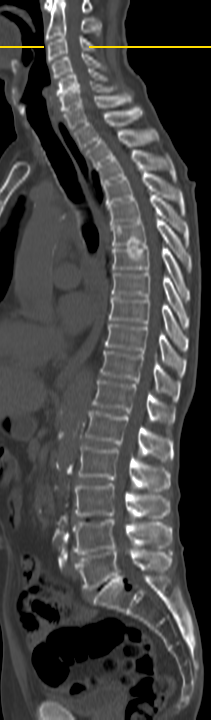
The yellow line on this side view shows where the following axial slice lies.
The slice is at C3.
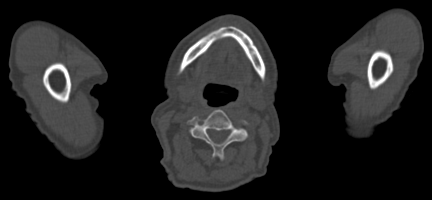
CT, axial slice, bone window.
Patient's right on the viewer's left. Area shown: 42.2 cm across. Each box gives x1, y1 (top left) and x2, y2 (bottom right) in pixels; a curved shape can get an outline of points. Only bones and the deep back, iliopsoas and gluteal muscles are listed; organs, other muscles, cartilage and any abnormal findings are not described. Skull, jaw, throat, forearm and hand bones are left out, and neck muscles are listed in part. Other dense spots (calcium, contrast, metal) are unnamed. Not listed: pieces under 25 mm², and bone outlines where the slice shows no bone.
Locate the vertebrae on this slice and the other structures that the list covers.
| Structure | Location |
|---|---|
| C3 vertebra | outline 213,110 221,110 235,129 246,132 243,140 229,142 223,149 223,158 213,157 213,147 203,138 193,137 190,132 193,126 187,123 197,116 200,119 197,123 201,126 |
| left humerus | x1=367 y1=48 x2=393 y2=90 |
| right humerus | x1=43 y1=62 x2=71 y2=104 |